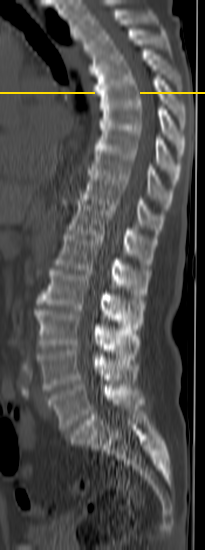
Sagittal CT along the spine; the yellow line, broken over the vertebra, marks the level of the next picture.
The line runs through the body of T7.
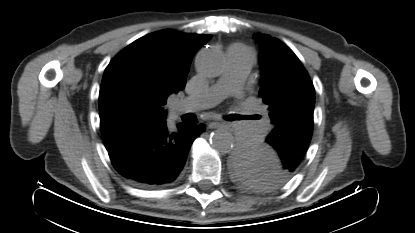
Axial CT, soft-tissue window.
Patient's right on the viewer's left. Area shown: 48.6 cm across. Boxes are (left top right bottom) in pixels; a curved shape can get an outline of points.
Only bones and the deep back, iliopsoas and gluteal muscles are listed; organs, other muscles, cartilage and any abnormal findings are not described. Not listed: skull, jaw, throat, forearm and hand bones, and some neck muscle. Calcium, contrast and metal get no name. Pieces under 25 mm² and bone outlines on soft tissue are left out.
[{"structure": "T7 vertebra", "location": "(192 146 220 184) and outline 189,189 200,195 211,195 218,192 221,196 211,200 203,207 194,196 186,193"}, {"structure": "left 3rd rib", "location": "(286 41 304 62)"}, {"structure": "left 4th rib", "location": "(314 77 321 94)"}, {"structure": "left 5th rib", "location": "(314 108 320 125)"}, {"structure": "left 6th rib", "location": "(307 145 316 164)"}, {"structure": "left 7th rib", "location": "(279 175 301 198)"}, {"structure": "right 3rd rib", "location": "(126 32 145 44)"}, {"structure": "right 4th rib", "location": "(98 58 108 72)"}, {"structure": "right 5th rib", "location": "(91 85 98 100)"}, {"structure": "right 6th rib", "location": "(91 113 99 131)"}, {"structure": "right 7th rib", "location": "(98 145 109 169)"}, {"structure": "right 8th rib", "location": "(130 189 169 196)"}, {"structure": "sternum", "location": "(199 16 233 32)"}, {"structure": "left humerus", "location": "(354 68 375 92)"}, {"structure": "right humerus", "location": "(39 60 62 86)"}, {"structure": "left scapula", "location": "outline 326,167 327,170 314,192 307,199 299,200 297,198 299,194"}, {"structure": "right scapula", "location": "outline 83,157 107,191 109,196 107,201 103,200 94,189 83,167"}, {"structure": "left deep back muscles", "location": "(209 200 244 213)"}, {"structure": "right deep back muscles", "location": "(168 196 198 214)"}]